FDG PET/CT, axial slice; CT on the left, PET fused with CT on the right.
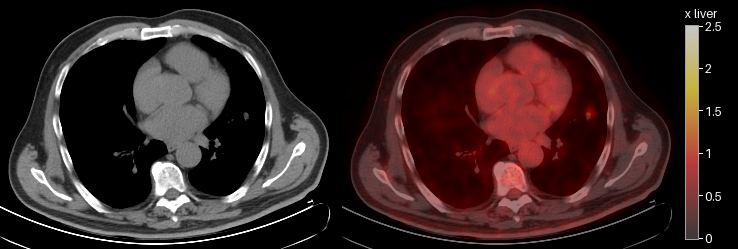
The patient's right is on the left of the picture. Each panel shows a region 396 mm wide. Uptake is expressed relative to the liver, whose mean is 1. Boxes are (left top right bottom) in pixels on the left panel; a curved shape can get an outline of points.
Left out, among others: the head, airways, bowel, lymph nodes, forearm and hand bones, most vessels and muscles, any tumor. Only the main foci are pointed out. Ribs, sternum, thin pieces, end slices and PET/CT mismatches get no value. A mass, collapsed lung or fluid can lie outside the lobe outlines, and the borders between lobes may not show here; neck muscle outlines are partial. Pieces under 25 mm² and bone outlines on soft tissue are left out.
Chest.
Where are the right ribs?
At (55 67 67 96) and (53 116 61 137) and (61 148 72 170) and outline 78,184 81,185 105,211 99,211 93,207 78,190 76,186.
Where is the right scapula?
Outline 32,169 41,171 48,184 56,192 70,198 66,199 54,193 47,185 39,181 32,174.
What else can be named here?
Right middle lobe: (60 38 164 138); mean uptake 0.3 times the liver's
Left atrium: (150 106 202 141); mean uptake 0.7 times the liver's
Myocardium: (194 70 227 106)
Right upper lobe: (99 38 162 56)
Left scapula: outline 299,143 304,144 303,151 291,159 287,167 279,176 269,184 264,185 269,179 278,175 285,168 294,148
Vertebra: (153 163 184 194) and (157 197 188 211); mean uptake 0.8 times the liver's
Right ventricle: (166 45 209 82); mean uptake 0.7 times the liver's
Left upper lobe: (193 35 264 140); mean uptake 0.3 times the liver's
Right deep back muscles: (139 208 169 223); mean uptake 0.4 times the liver's
Left lower lobe: (189 132 261 195); mean uptake 0.3 times the liver's
Right lower lobe: (65 128 167 207); mean uptake 0.4 times the liver's
Sternum: (141 26 172 39)
Left ribs: (218 38 229 46) and (245 53 260 76) and (265 105 271 126) and (255 145 267 174) and (223 187 246 201)
Right atrium: (132 62 156 111); mean uptake 0.7 times the liver's
Left deep back muscles: (178 204 210 218); mean uptake 0.3 times the liver's
Aorta: (155 74 186 102) and (175 142 201 166); mean uptake 0.8 times the liver's